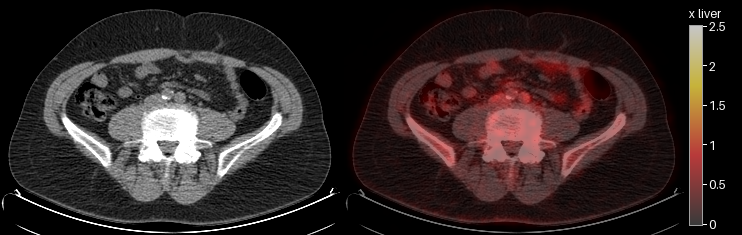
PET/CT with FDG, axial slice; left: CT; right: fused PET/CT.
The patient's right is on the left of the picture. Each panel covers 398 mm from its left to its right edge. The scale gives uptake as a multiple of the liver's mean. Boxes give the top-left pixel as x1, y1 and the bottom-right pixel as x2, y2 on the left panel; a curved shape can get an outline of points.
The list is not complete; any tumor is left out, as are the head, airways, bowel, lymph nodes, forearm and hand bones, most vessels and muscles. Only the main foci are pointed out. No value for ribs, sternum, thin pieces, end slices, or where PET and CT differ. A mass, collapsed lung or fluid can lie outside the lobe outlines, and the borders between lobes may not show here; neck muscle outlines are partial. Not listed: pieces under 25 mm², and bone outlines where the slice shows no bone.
Level of the iliac crests.
| Structure | Location | Uptake |
|---|---|---|
| left common iliac artery | x1=174 y1=92 x2=185 y2=102 | - |
| right common iliac artery | x1=161 y1=89 x2=173 y2=100 | - |
| left deep back muscles | x1=172 y1=164 x2=215 y2=202 | mean uptake 0.2 times the liver's |
| right deep back muscles | x1=112 y1=158 x2=162 y2=199 | mean uptake 0.2 times the liver's |
| left gluteus medius | outline 267,140 270,141 270,144 264,152 242,167 233,168 244,154 | - |
| right gluteus medius | x1=78 y1=147 x2=92 y2=159 | - |
| left psoas | x1=199 y1=110 x2=231 y2=139 | mean uptake 0.2 times the liver's |
| right psoas | x1=109 y1=106 x2=143 y2=140 | mean uptake 0.3 times the liver's |
| left ilium | outline 276,114 281,116 277,128 244,150 219,175 220,155 256,136 | mean uptake 0.5 times the liver's |
| right ilium | outline 63,116 108,149 109,165 105,166 91,151 75,140 63,123 | mean uptake 0.6 times the liver's |
| vertebrae (parts of two levels) | x1=125 y1=109 x2=211 y2=160 and x1=145 y1=152 x2=160 y2=160 and x1=176 y1=154 x2=190 y2=162 | mean uptake 0.5 times the liver's |